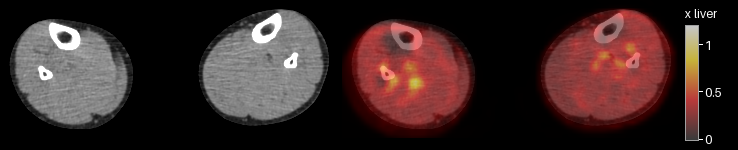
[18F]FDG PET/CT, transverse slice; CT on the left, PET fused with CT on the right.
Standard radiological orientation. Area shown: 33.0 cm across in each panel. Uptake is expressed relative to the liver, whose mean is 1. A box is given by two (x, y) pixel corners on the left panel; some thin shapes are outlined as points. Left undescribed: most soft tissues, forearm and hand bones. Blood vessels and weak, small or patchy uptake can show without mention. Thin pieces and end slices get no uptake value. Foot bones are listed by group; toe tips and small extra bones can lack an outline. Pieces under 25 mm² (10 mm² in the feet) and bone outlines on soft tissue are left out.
The slice passes through the lower legs.
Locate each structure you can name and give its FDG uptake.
[{"structure": "left fibula", "location": "(284, 53)-(297, 68)"}, {"structure": "right fibula", "location": "(38, 66)-(51, 79)"}, {"structure": "left tibia", "location": "(252, 13)-(281, 43)", "uptake": "mean uptake 0.1 times the liver's"}, {"structure": "right tibia", "location": "(49, 23)-(80, 50)", "uptake": "mean uptake 0.2 times the liver's"}]